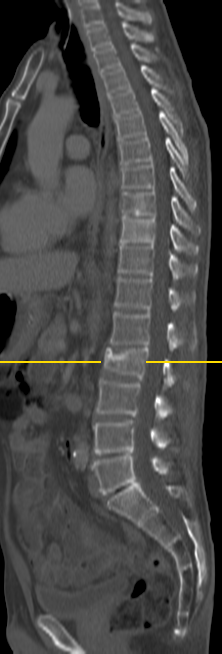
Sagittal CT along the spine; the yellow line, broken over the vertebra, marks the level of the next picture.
The slice is at L2.
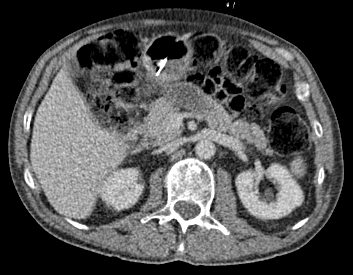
Axial CT, soft-tissue window.
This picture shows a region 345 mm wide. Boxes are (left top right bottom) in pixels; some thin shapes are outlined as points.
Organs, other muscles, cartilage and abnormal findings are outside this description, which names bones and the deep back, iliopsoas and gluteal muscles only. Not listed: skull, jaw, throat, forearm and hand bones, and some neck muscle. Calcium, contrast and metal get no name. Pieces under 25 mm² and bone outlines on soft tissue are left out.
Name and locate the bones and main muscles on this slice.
L2 at (142 158 227 232). Left rib 9 at (299 92 307 98). The left rib 10 is at (314 121 321 135). Left rib 11: (319 167 323 182). Left rib 12: (294 218 307 228). The right rib 10 is at (23 112 30 128). The right rib 11 is at (25 169 33 186). Right rib 12 at (66 219 85 228). Left paraspinal muscles: (188 230 272 258). The right paraspinal muscles are at (102 224 176 254). Left psoas muscle: (216 170 235 218). Right psoas muscle: (148 172 161 206).